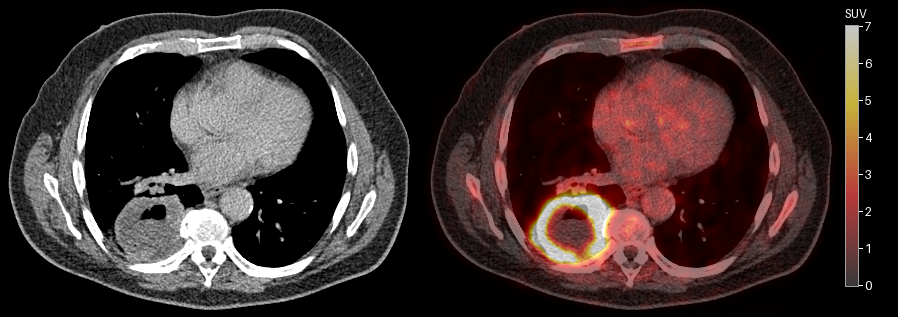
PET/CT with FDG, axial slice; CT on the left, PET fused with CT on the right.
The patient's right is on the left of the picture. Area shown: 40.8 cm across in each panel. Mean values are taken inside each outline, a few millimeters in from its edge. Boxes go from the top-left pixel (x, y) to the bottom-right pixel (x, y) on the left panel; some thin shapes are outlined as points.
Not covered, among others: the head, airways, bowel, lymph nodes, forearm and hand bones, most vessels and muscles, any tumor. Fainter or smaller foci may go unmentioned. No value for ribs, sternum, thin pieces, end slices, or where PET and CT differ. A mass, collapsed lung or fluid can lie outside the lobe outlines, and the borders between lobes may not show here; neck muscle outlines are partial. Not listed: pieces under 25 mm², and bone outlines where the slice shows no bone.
Thoracic level.
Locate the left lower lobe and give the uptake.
At (232, 176) to (342, 266); SUVmean 0.6.
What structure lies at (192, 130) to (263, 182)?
Left atrium, SUVmean 1.6.
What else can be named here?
Right ventricle: (210, 63) to (277, 105); SUVmean 1.5
Right upper lobe: (174, 55) to (196, 60)
Right ribs: (118, 49) to (136, 63) and (78, 101) to (89, 151) and (73, 163) to (83, 195) and (84, 210) to (106, 251) and outline (187, 241) (192, 246) (191, 252) (172, 270) (143, 272) (135, 268) (169, 258) (181, 250)
Right lower lobe: (86, 133) to (186, 226) and (175, 185) to (202, 205); SUVmean 0.6
Vertebrae (parts of two levels): (185, 211) to (227, 233) and (202, 243) to (224, 260) and (192, 244) to (203, 260) and (199, 266) to (218, 280)
Left upper lobe: outline (264, 50) (294, 52) (313, 64) (322, 75) (333, 98) (345, 143) (342, 186) (323, 180) (275, 180) (272, 177) (297, 159) (311, 131) (315, 112) (309, 96) (294, 80) (262, 63) (244, 59) (246, 55); SUVmean 0.4
Left scapula: outline (372, 191) (375, 197) (371, 208) (354, 232) (348, 234) (348, 228) (356, 218) (364, 198)
Right scapula: outline (45, 174) (56, 180) (61, 204) (79, 233) (79, 237) (70, 230) (60, 204) (46, 187)
Aorta: (195, 98) to (229, 131) and (220, 187) to (253, 220); SUVmean 1.7
Right deep back muscles: (161, 266) to (202, 285); SUVmean 1.1
Sternum: (197, 35) to (241, 51)
Right middle lobe: (86, 53) to (197, 143); SUVmean 0.4
Left deep back muscles: (215, 267) to (253, 288); SUVmean 1.1
Right atrium: (169, 87) to (202, 145); SUVmean 1.8
Left ribs: (295, 46) to (310, 59) and (332, 87) to (345, 126) and (347, 144) to (356, 174) and (331, 193) to (348, 232) and outline (228, 238) (244, 259) (258, 267) (279, 269) (307, 258) (310, 260) (291, 274) (257, 276) (243, 271) (229, 257) (225, 251)
Left ventricle: (237, 96) to (299, 157); SUVmean 1.6
Myocardium: outline (277, 84) (296, 86) (306, 93) (313, 107) (313, 122) (305, 142) (291, 159) (280, 165) (266, 166) (264, 158) (294, 134) (300, 115) (297, 104) (283, 95) (254, 122) (247, 119) (243, 106); SUVmean 1.2
Increased uptake in the chest, right of the midline, next to a right rib and the right lower lobe covers (106, 188) to (193, 264) (peak above SUV 7, the top of the scale).